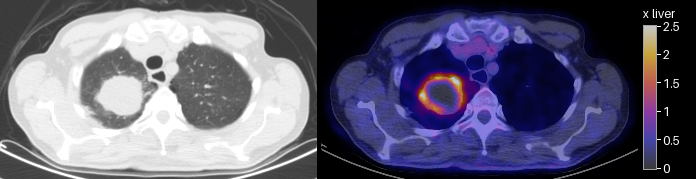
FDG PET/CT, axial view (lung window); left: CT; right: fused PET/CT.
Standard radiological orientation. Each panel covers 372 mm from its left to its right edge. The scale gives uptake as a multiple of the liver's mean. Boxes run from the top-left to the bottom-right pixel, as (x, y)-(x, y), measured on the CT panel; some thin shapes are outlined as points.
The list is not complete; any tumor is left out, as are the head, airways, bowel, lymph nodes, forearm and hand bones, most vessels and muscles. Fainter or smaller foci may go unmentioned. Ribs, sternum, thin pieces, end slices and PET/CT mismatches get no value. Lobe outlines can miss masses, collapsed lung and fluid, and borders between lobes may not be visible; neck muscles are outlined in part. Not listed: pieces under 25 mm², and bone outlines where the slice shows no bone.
The slice passes through the chest.
Upper lobe of the left lung (169, 42)-(252, 130): about 0.2 x liver. Upper lobe of the right lung outline (119, 46) (124, 47) (132, 58) (142, 63) (148, 80) (156, 83) (157, 89) (147, 101) (148, 88) (141, 75) (133, 71) (108, 72) (94, 88) (94, 98) (99, 109) (120, 118) (138, 113) (143, 108) (139, 117) (127, 126) (110, 128) (96, 121) (91, 116) (91, 111) (81, 103) (81, 77) (87, 64): about 0.4 x liver. Left paraspinal muscles, (167, 130)-(190, 150), about 0.4 x liver. Right paraspinal muscles, (131, 129)-(157, 150), about 0.4 x liver. Left clavicle at (169, 25)-(187, 41). The right clavicle is at (125, 23)-(147, 41), about 0.5 x liver. The left scapula is at outline (266, 107) (278, 108) (279, 111) (269, 112) (263, 127) (245, 144) (242, 150) (245, 159) (240, 159) (233, 150) (222, 145) (207, 148) (208, 143) (215, 141) (228, 142) (229, 146) (242, 144) (262, 125). Right scapula: outline (40, 101) (52, 102) (56, 122) (70, 137) (101, 134) (107, 143) (99, 137) (72, 143) (68, 147) (67, 157) (61, 158) (58, 153) (64, 144) (64, 135) (53, 122) (50, 111) (37, 106). Sternum: (142, 19)-(176, 33). The vertebrae (parts of two levels) are at (151, 88)-(175, 105) and outline (160, 106) (173, 106) (175, 118) (186, 127) (174, 127) (166, 134) (162, 142) (163, 153) (161, 139) (152, 127) (135, 132) (140, 123) (150, 118) (153, 108). Right ribs at (101, 37)-(119, 52) and (73, 67)-(81, 85) and (75, 105)-(84, 116) and (143, 105)-(150, 116) and (97, 129)-(119, 135). Left ribs: (194, 28)-(209, 43) and (234, 53)-(246, 65) and (253, 78)-(259, 92) and (241, 103)-(254, 120) and (176, 106)-(181, 116).
An area of increased uptake lies in the chest, right of the midline, next to the upper lobe of the right lung, covering (97, 73)-(144, 112); peak above the display maximum of 2.5 x liver.